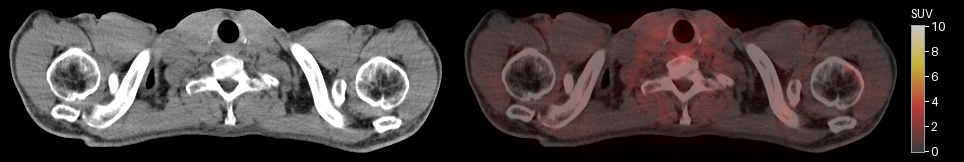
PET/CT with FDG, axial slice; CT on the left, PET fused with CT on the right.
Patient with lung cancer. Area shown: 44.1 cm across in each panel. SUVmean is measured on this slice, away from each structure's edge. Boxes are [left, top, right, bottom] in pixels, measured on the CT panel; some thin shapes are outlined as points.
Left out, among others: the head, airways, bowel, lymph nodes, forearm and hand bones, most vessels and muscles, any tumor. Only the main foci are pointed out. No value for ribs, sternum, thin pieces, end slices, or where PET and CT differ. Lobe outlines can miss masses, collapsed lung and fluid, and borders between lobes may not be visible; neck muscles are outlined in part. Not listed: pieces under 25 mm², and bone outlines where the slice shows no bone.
The slice passes through the thoracic inlet.
Left deep back muscles [236, 94, 262, 121]: SUVmean 0.9. Right deep back muscles, [190, 93, 219, 119], SUVmean 1.2. Left clavicle, outline 291,43 300,45 315,61 332,106 346,115 344,128 335,126 319,112 310,82 290,48, SUVmean 0.8. Right clavicle, outline 146,49 149,49 150,57 126,110 105,126 89,124 87,118 94,105 105,104 118,94 134,60, SUVmean 0.8. The left humerus is at [355, 56, 408, 110], SUVmean 0.4. Right humerus, [47, 48, 100, 102], SUVmean 0.4. Left scapula, [374, 115, 400, 132] and [329, 81, 345, 111], SUVmean 0.4. Right scapula [52, 102, 79, 121] and [109, 75, 121, 99]: SUVmean 0.5. The vertebrae (parts of two levels) are at [211, 56, 242, 76] and outline 242,71 251,79 269,83 269,89 243,90 229,99 216,89 190,93 187,90 191,80 213,77 223,93 232,93 239,84 234,76 and [225, 103, 235, 123], SUVmean 1.4. Left rib at [262, 75, 276, 84].